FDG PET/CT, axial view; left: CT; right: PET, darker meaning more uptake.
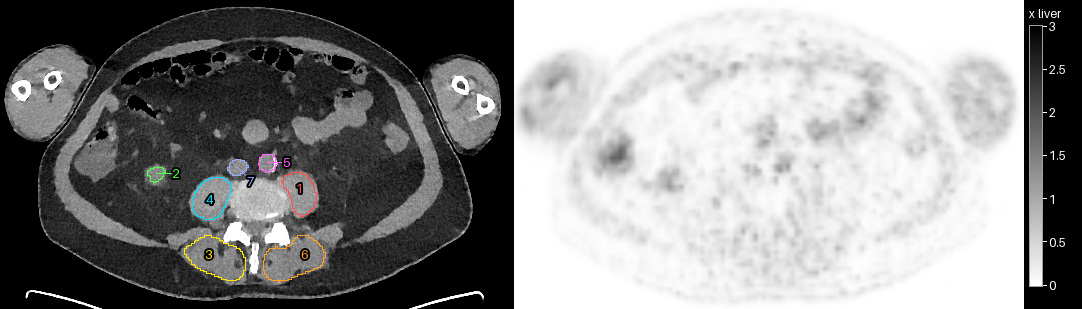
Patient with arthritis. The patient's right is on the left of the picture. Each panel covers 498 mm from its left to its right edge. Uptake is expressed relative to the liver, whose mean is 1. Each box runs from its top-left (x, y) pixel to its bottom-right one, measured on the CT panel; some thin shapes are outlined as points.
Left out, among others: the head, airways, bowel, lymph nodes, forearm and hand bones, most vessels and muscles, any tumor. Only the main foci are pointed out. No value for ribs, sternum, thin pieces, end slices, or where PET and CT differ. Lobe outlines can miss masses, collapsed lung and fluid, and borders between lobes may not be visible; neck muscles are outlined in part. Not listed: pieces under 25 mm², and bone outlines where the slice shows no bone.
Abdominal level.
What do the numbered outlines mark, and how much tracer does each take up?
1: left psoas, mean uptake 0.3 times the liver's
2: right kidney
3: right deep back muscles, mean uptake 0.3 times the liver's
4: right psoas, mean uptake 0.3 times the liver's
5: aorta, mean uptake 0.8 times the liver's
6: left deep back muscles, mean uptake 0.4 times the liver's
7: inferior vena cava, mean uptake 0.6 times the liver's
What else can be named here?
Vertebrae (parts of two levels): (242, 211) to (280, 219) and (222, 222) to (240, 241) and (272, 222) to (289, 244) and (230, 231) to (248, 244) and (265, 231) to (281, 244) and (250, 245) to (258, 271)